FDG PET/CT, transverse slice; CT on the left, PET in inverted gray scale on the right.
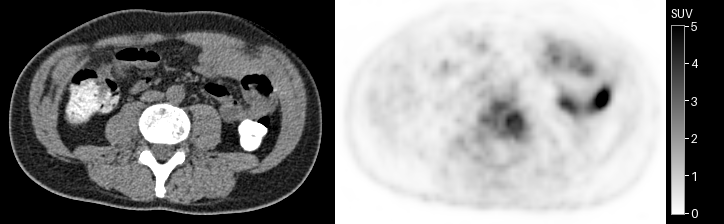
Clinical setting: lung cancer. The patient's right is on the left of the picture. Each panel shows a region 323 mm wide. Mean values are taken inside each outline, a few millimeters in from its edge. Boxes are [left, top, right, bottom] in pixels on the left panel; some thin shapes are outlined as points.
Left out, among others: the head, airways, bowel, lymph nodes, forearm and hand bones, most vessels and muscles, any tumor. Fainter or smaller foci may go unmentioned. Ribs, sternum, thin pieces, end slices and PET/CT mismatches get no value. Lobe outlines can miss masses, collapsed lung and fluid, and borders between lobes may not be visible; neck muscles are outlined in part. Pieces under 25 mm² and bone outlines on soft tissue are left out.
Abdomen.
Aorta, [166, 84, 184, 102], SUVmean 1.7. Inferior vena cava: [142, 91, 162, 100]. Left deep back muscles, [169, 158, 232, 200], SUVmean 0.7. The right deep back muscles are at [91, 157, 153, 197], SUVmean 0.7. Left psoas [191, 104, 219, 147]: SUVmean 0.7. Right psoas, [106, 103, 139, 142], SUVmean 0.8. The vertebra is at [139, 104, 188, 143] and outline 145,151 152,155 157,165 167,165 176,154 184,155 182,162 169,171 162,181 164,191 161,196 156,191 157,177 153,169 140,162 140,155, SUVmean 2.9.
There is also increased uptake at [258, 89, 273, 108] (peak above SUV 5, the top of the scale), outside the named organs.